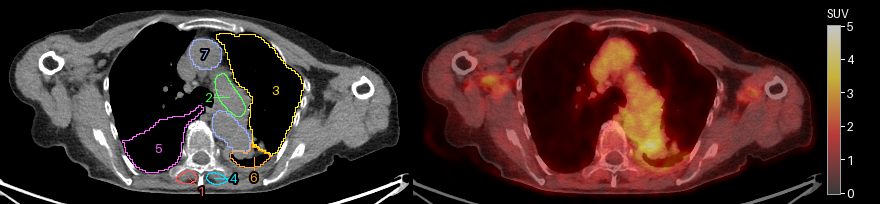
PET/CT with FDG, axial view; CT on the left, PET fused with CT on the right.
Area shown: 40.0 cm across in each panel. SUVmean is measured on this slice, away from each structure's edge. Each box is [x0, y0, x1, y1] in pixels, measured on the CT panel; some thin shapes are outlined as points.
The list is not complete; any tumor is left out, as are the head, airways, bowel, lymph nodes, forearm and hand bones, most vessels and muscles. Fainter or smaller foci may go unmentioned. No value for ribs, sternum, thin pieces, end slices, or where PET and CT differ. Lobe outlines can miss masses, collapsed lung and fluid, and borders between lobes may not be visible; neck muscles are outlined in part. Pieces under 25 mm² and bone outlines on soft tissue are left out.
Chest.
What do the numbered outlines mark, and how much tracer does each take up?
1: right deep back muscles
2: pulmonary artery, SUVmean 2.8
3: left upper lobe, SUVmean 0.6
4: left deep back muscles
5: right lower lobe, SUVmean 0.6
6: left lower lobe
7: aorta, SUVmean 3.0
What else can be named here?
Right upper lobe: [108, 23, 197, 139]; SUVmean 0.5
Left humerus: [352, 76, 373, 98]; SUVmean 0.6
Right humerus: [39, 51, 63, 74]; SUVmean 0.6
Left scapula: [264, 143, 303, 183]
Right scapula: [94, 129, 112, 157] and [115, 166, 130, 183]
Sternum: [182, 18, 235, 30]
Vertebrae (parts of two levels): outline 194,124 203,124 210,131 214,142 213,157 229,174 217,169 199,172 186,168 170,176 170,171 188,158 186,135 and [198, 175, 202, 185]; SUVmean 1.8
Right ribs: [137, 21, 154, 33] and [104, 79, 108, 90] and [106, 103, 110, 115] and [111, 126, 117, 139] and [123, 156, 138, 174]
Left ribs: [273, 45, 284, 61] and [304, 81, 309, 91] and [300, 98, 305, 108] and [293, 114, 298, 126] and [275, 143, 285, 162]